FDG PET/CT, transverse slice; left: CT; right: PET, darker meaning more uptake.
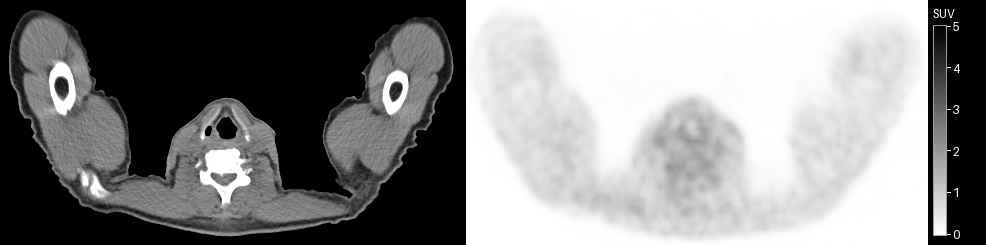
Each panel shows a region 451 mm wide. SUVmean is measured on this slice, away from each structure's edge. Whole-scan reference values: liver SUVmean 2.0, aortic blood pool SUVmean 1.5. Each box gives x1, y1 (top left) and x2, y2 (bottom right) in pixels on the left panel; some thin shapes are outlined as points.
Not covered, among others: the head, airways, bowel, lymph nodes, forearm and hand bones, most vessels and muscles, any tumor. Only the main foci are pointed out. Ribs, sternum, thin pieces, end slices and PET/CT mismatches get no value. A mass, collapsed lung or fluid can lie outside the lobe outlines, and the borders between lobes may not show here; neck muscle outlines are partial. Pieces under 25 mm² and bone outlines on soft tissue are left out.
The slice passes through the middle of the neck.
Structures:
Left deep back muscles (part): x1=232 y1=189 x2=254 y2=212; SUVmean about 0.8
Right deep back muscles (part): x1=194 y1=189 x2=216 y2=209; SUVmean about 1.3
Right clavicle: x1=90 y1=175 x2=107 y2=197
Left humerus: x1=382 y1=71 x2=407 y2=115; SUVmean about 0.4
Right humerus: x1=50 y1=63 x2=75 y2=116; SUVmean about 0.5
Right scapula: x1=78 y1=170 x2=89 y2=187
Cervical vertebrae (parts of two levels): x1=209 y1=149 x2=233 y2=158 and x1=200 y1=149 x2=251 y2=205; SUVmean about 1.6